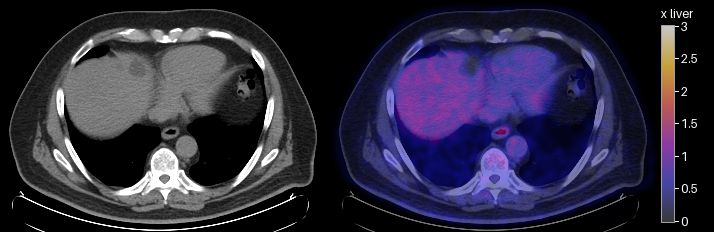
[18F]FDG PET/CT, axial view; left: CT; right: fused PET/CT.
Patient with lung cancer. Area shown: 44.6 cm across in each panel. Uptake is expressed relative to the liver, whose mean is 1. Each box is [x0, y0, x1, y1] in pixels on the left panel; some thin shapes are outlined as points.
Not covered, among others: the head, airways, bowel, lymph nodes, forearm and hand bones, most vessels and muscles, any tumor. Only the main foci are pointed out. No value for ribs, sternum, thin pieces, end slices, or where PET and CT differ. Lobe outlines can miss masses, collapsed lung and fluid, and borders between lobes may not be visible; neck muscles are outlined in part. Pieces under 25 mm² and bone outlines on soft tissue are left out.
Lower chest and upper abdomen.
Liver [66, 54, 152, 137]: here 0.9 times the whole liver's mean. The left lower lobe is at [188, 112, 263, 184], mean uptake 0.3 times the liver's. Right lower lobe, [65, 113, 159, 187], mean uptake 0.5 times the liver's. The right middle lobe is at [81, 46, 107, 58]. The left upper lobe is at [252, 59, 262, 78]. Myocardium [183, 59, 228, 114]: mean uptake 0.7 times the liver's. Right atrium [152, 82, 178, 112]: mean uptake 0.8 times the liver's. Left ventricle: [196, 86, 207, 101]. Right ventricle, [157, 46, 222, 94], mean uptake 0.7 times the liver's. Aorta, [176, 135, 198, 157], mean uptake 0.8 times the liver's. Inferior vena cava: [148, 105, 170, 121]. The left deep back muscles are at [169, 191, 202, 205], mean uptake 0.5 times the liver's. Right deep back muscles [131, 191, 161, 204]: mean uptake 0.6 times the liver's. Left scapula at [261, 149, 277, 165]. Right scapula at [54, 150, 72, 171]. Sternum: [156, 32, 175, 42]. Vertebrae (parts of two levels) [142, 149, 186, 194] and [161, 189, 169, 197]: mean uptake 0.8 times the liver's. Right ribs: [71, 42, 90, 64] and [57, 90, 63, 116] and outline 66,141 71,145 91,181 77,166 67,148 and outline 148,172 151,174 151,177 140,191 124,195 111,192 137,184. Left ribs: [225, 35, 231, 38] and [252, 50, 264, 70] and [263, 99, 272, 128] and outline 259,148 260,152 251,169 236,185 232,186 238,175 and outline 179,170 181,170 190,181 203,187 205,190 188,189 178,179 177,175.